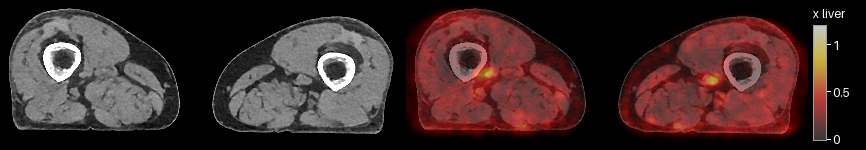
FDG PET/CT, axial view; CT on the left, PET fused with CT on the right.
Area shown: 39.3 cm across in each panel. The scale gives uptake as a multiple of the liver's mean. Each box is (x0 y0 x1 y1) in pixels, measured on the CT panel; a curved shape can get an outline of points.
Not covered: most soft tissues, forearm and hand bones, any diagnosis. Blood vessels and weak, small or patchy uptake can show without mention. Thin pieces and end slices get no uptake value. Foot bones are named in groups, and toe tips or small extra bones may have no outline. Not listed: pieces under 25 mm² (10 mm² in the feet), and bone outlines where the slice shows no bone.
The slice passes through the thighs.
Left femur, (318 51 355 90), mean uptake 0.1 times the liver's. Right femur (43 42 81 81): mean uptake 0.1 times the liver's.